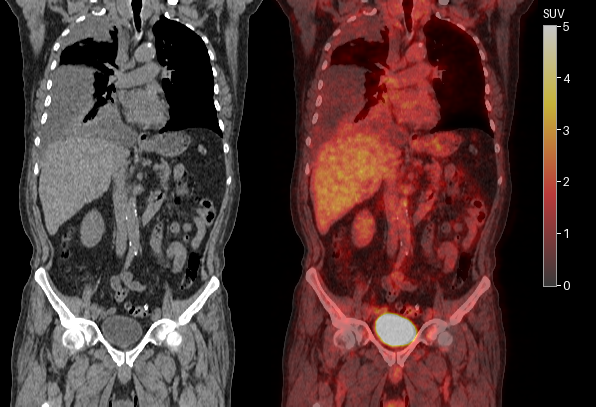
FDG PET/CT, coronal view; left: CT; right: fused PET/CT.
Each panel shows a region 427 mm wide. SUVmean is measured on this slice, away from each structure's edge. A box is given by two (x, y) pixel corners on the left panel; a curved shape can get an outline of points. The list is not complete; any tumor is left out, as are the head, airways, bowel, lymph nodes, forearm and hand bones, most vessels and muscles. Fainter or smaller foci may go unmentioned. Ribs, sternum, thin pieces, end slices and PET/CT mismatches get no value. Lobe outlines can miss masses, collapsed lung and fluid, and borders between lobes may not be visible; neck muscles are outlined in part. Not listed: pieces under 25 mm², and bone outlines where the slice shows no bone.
The plane lies in the middle of the trunk.
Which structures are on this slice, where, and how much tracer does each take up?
Urinary bladder, (101, 315)-(141, 344), peak over SUV 5, where the scale ends. Right kidney, (81, 210)-(103, 247), SUVmean about 2.0, similar to the liver. Liver, (38, 129)-(116, 233) and (124, 148)-(129, 157), SUVmean about 2.3. Left lower lobe (159, 77)-(221, 136): SUVmean about 0.3, well below the liver. The right lower lobe is at (95, 84)-(110, 106) and (84, 109)-(93, 121). Left upper lobe, (153, 17)-(212, 102), SUVmean about 0.5, well below the liver. Right upper lobe: (61, 43)-(85, 61) and (95, 75)-(107, 83) and (102, 51)-(113, 65) and (87, 56)-(100, 67) and (87, 45)-(101, 55) and (109, 43)-(115, 52) and (100, 56)-(105, 61) and (110, 32)-(115, 40) and (103, 68)-(107, 74) and (107, 69)-(111, 72). Pancreas (159, 161)-(170, 183): SUVmean about 1.6, below the liver. The stomach is at (143, 131)-(190, 157), SUVmean about 1.7, below the liver. Left thyroid lobe: (141, 2)-(149, 20). Right thyroid lobe (123, 2)-(132, 18): SUVmean about 1.6, below the liver. The myocardium is at (148, 105)-(167, 127). Left atrium (123, 90)-(158, 123): SUVmean about 1.8, below the liver. The left ventricle is at (152, 111)-(158, 121). The aorta is at (126, 191)-(138, 252) and (134, 45)-(154, 61), SUVmean about 1.6, below the liver. Left iliac artery: (155, 308)-(160, 312). Right common iliac artery at (126, 253)-(132, 265). Right iliac artery at (90, 304)-(95, 308). Left external iliac vein at (151, 311)-(160, 320). Right external iliac vein at (91, 308)-(97, 320). Inferior vena cava (112, 146)-(125, 252): SUVmean about 1.8, below the liver. Portal and splenic vein: (153, 163)-(158, 170). The pulmonary artery is at (110, 64)-(157, 87), SUVmean about 1.7, below the liver. Right gluteus medius at (31, 298)-(37, 320). Left gluteus minimus, (198, 296)-(214, 323), SUVmean about 0.7. Right gluteus minimus, (37, 287)-(52, 325), SUVmean about 0.7. The left iliopsoas is at (161, 285)-(204, 318) and (180, 338)-(193, 365), SUVmean about 0.9. Right iliopsoas (51, 285)-(88, 318) and (53, 347)-(66, 367): SUVmean about 1.0. Left hip bone, outline (159, 319) (172, 321) (174, 323) (172, 329) (157, 344) (149, 340) (145, 342) (144, 346) (133, 358) (130, 367) (126, 363) (126, 351) (130, 351) (135, 347) (147, 333) (151, 324), SUVmean about 1.3. Left ilium outline (213, 276) (217, 279) (218, 286) (207, 296) (203, 305) (191, 315) (188, 322) (180, 323) (182, 313) (201, 297): SUVmean about 1.2. Right ilium, acetabulum and pubic bone outline (40, 266) (44, 270) (48, 286) (69, 309) (69, 312) (76, 319) (86, 319) (95, 323) (102, 337) (114, 349) (123, 354) (123, 361) (120, 365) (117, 365) (117, 362) (114, 361) (114, 358) (100, 340) (94, 344) (86, 344) (86, 341) (82, 340) (77, 331) (65, 327) (61, 323) (57, 311) (35, 280) (35, 272): SUVmean about 1.3. Left clavicle: (168, 0)-(177, 5). The right clavicle is at (90, 0)-(96, 1). Left femur: (166, 330)-(180, 348). The right femur is at (62, 328)-(83, 350) and (41, 403)-(48, 406), SUVmean about 0.8. Right ribs at (92, 9)-(104, 14) and (76, 17)-(83, 22) and (62, 30)-(69, 35) and (53, 43)-(58, 50) and (51, 62)-(55, 68) and (47, 81)-(50, 89) and (45, 96)-(50, 106) and (41, 114)-(46, 125) and (35, 137)-(38, 145) and (35, 163)-(36, 173). The left ribs are at (164, 13)-(177, 22) and (186, 24)-(193, 29) and (201, 38)-(207, 42) and (208, 51)-(212, 59) and (213, 68)-(215, 76) and (214, 84)-(217, 93) and (214, 101)-(219, 110) and (218, 120)-(223, 130) and (224, 144)-(228, 151) and (227, 176)-(229, 183).